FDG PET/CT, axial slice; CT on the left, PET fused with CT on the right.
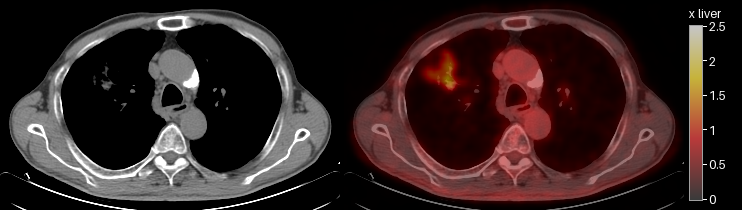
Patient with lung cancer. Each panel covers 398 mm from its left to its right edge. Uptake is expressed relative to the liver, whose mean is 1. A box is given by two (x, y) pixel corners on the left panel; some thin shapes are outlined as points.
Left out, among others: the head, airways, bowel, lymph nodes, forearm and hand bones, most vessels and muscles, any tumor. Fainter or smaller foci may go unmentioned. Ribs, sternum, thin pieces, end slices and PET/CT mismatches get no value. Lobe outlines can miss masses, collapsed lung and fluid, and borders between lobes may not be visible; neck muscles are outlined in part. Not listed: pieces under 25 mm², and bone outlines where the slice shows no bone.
Chest.
Left lower lobe (191, 130)-(266, 170): mean uptake 0.2 times the liver's. The right lower lobe is at outline (159, 129) (147, 154) (131, 165) (106, 168) (89, 157) (104, 155), mean uptake 0.2 times the liver's. The left upper lobe is at (177, 25)-(281, 137), mean uptake 0.2 times the liver's. The right upper lobe is at (61, 30)-(164, 156), mean uptake 0.2 times the liver's. Aorta (159, 50)-(193, 82) and (180, 107)-(206, 138): mean uptake 0.7 times the liver's. Left deep back muscles, (175, 171)-(200, 187), mean uptake 0.3 times the liver's. The right deep back muscles are at (139, 171)-(166, 188), mean uptake 0.3 times the liver's. Left scapula: outline (299, 129) (306, 129) (309, 134) (293, 144) (287, 157) (245, 183) (247, 177) (283, 158). The right scapula is at outline (31, 124) (38, 124) (43, 128) (48, 148) (55, 155) (68, 165) (78, 167) (89, 174) (94, 184) (89, 183) (80, 171) (64, 164) (51, 154) (47, 149) (45, 139) (28, 130) (28, 126). Sternum: (157, 16)-(186, 30). Vertebrae (parts of two levels) (155, 125)-(185, 154) and (155, 157)-(164, 163) and (175, 158)-(184, 163) and (155, 161)-(187, 183) and (139, 169)-(150, 177): mean uptake 0.6 times the liver's. Right ribs: (79, 40)-(99, 54) and (55, 67)-(67, 82) and (54, 97)-(62, 118) and outline (69, 147) (74, 152) (76, 147) (94, 164) (108, 170) (137, 165) (151, 150) (155, 155) (133, 175) (102, 178) (79, 162). The left ribs are at (246, 34)-(269, 54) and (277, 69)-(287, 91) and outline (278, 119) (281, 122) (278, 135) (269, 151) (263, 156) (263, 148) and outline (187, 153) (199, 166) (209, 172) (227, 176) (216, 180) (208, 178) (188, 160) (185, 155).
Focal uptake in the chest, right of the midline, at (99, 63)-(107, 85): peak uptake 1.7 times the liver's mean.